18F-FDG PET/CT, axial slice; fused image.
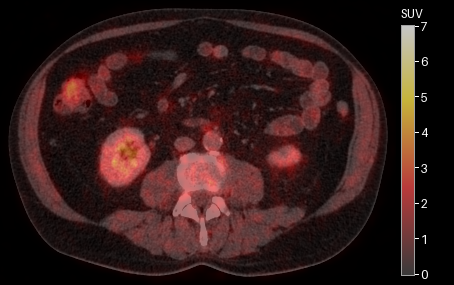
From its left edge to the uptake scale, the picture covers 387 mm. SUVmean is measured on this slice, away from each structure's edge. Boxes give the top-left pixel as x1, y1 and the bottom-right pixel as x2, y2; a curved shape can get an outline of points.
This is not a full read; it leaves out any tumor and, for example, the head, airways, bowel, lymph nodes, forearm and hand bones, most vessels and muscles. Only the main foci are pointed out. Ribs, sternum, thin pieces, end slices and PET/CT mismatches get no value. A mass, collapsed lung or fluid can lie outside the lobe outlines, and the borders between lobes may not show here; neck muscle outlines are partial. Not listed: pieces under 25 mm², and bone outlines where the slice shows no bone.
The slice passes through the abdomen.
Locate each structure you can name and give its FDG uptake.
Left kidney: x1=268 y1=146 x2=301 y2=166. The right kidney is at x1=100 y1=127 x2=150 y2=186, SUVmean 2.4. Aorta, x1=203 y1=130 x2=222 y2=149, SUVmean 1.5. The inferior vena cava is at x1=174 y1=136 x2=194 y2=151, SUVmean 1.2. Left deep back muscles x1=211 y1=213 x2=270 y2=255: SUVmean 0.8. Right deep back muscles, x1=131 y1=216 x2=196 y2=255, SUVmean 0.9. The left psoas is at x1=231 y1=159 x2=262 y2=200, SUVmean 1.1. The right psoas is at x1=140 y1=161 x2=174 y2=205, SUVmean 1.2. Vertebrae (parts of two levels) at x1=172 y1=152 x2=224 y2=215 and x1=212 y1=196 x2=228 y2=214 and x1=182 y1=204 x2=197 y2=218 and x1=206 y1=204 x2=219 y2=218 and x1=200 y1=219 x2=207 y2=245.